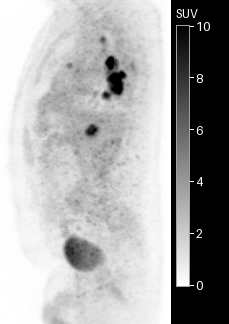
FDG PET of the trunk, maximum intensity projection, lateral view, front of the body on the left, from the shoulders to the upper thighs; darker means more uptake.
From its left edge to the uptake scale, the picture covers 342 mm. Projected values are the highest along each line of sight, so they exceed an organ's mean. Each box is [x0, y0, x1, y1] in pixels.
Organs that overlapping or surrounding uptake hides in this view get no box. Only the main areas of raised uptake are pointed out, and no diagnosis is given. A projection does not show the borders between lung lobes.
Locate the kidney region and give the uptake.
At [75, 125, 122, 182]; peak SUV 5.4 in this picture.
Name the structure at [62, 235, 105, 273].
Urinary bladder, peak SUV 8.8 in this picture.
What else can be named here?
Heart: [44, 51, 106, 100]; peak SUV 5.6 in this picture
Increased uptake at the level of the chest covers [100, 53, 131, 101] (peak above SUV 10, the top of the scale). A focus of increased uptake lies at the level of the abdomen, at [84, 123, 99, 139]; peak above SUV 10, the top of the scale. There is a focus of increased uptake at the level of the chest (peak SUV 7.0 in this picture), at [98, 35, 106, 45]. There is a focus of increased uptake at the level of the chest (peak SUV 4.8 in this picture), at [129, 59, 137, 77]. Focal uptake at the level of the chest, at [89, 61, 101, 76]: peak SUV 4.1 in this picture.